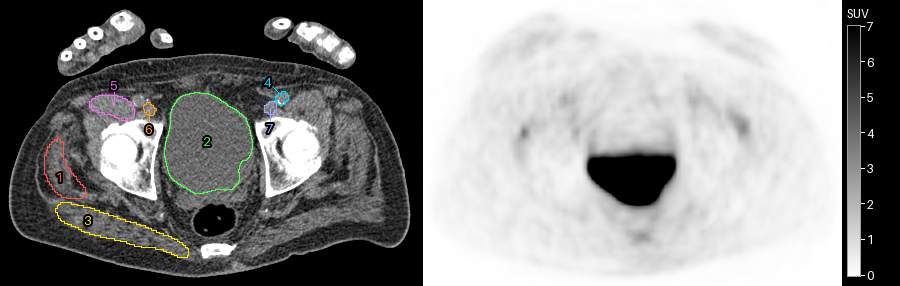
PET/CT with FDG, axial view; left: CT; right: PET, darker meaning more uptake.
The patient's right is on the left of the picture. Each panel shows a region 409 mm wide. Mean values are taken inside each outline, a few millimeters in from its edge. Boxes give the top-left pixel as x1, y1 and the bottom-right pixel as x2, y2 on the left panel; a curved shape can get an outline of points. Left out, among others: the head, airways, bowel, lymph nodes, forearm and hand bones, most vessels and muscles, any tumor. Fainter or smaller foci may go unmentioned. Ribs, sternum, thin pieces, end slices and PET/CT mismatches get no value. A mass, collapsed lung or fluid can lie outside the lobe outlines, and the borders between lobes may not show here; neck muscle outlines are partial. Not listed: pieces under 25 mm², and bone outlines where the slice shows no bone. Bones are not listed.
The slice passes through the pelvis.
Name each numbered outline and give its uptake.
1: right gluteus medius, SUVmean 0.6
2: urinary bladder, peak above SUV 7, the top of the scale
3: right gluteus maximus, SUVmean 0.6
4: left external iliac or femoral artery
5: right iliopsoas, SUVmean 0.9
6: right external iliac or femoral vein
7: left external iliac or femoral vein
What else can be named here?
Right external iliac or femoral artery: x1=132 y1=95 x2=143 y2=106
Left gluteus maximus: outline 361,196 379,198 379,218 373,221 334,221 267,251 252,252 248,249 252,236 261,228 315,208; SUVmean 0.6
Left gluteus medius: x1=334 y1=131 x2=365 y2=195; SUVmean 0.6
Left gluteus minimus: outline 340,121 347,125 344,154 331,177 317,184 318,176 331,158; SUVmean 0.8
Right gluteus minimus: outline 74,133 82,154 113,185 111,189 98,187 84,177 71,154; SUVmean 0.6
Left iliopsoas: x1=281 y1=91 x2=325 y2=117; SUVmean 1.1
On PET there is increased uptake at x1=164 y1=151 x2=253 y2=207, in or next to the urinary bladder (peak above SUV 7, the top of the scale).